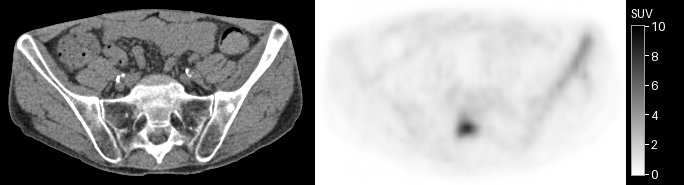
18F-FDG PET/CT, axial view; left: CT; right: PET, darker meaning more uptake.
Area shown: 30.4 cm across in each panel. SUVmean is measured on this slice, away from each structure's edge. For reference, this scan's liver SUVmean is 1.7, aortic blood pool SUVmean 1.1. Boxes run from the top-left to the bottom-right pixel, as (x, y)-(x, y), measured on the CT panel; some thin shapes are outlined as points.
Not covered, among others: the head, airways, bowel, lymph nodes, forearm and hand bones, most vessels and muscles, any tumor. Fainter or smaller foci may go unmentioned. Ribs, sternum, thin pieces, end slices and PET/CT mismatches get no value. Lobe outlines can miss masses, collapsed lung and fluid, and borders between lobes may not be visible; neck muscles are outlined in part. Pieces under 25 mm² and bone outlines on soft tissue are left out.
Pelvic level.
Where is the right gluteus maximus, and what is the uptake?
Outline (38, 117) (82, 137) (96, 156) (83, 155) (38, 130) (34, 125) (34, 119); SUVmean 0.5.
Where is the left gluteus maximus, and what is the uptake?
Outline (268, 117) (274, 117) (274, 124) (264, 135) (236, 152) (223, 153) (231, 137) (250, 130); SUVmean 0.5.
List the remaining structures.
Left iliac vein: (185, 71)-(202, 81)
Left gluteus medius: outline (286, 56) (291, 62) (291, 82) (284, 101) (241, 130) (231, 130) (243, 106) (266, 80) (272, 78) (275, 68); SUVmean 0.8
Sacrum: (100, 82)-(214, 163); SUVmean 1.3 outside the focus
Right ilium: outline (24, 33) (31, 36) (48, 68) (67, 90) (75, 95) (97, 98) (100, 115) (114, 141) (117, 160) (101, 157) (66, 99) (18, 48) (18, 38); SUVmean 1.2
Right iliac vein: (112, 71)-(117, 79)
Left iliac artery: (191, 54)-(197, 61)
Right deep back muscles: (126, 151)-(153, 167); SUVmean 1.0
Left ilium: outline (275, 24) (281, 24) (288, 35) (274, 60) (246, 93) (214, 155) (206, 161) (198, 160) (196, 148) (215, 109) (216, 93) (241, 88) (261, 61); SUVmean 1.7
Right gluteus minimus: outline (23, 57) (47, 80) (59, 98) (49, 93) (32, 76) (23, 62)
Left iliopsoas: outline (263, 37) (253, 63) (234, 87) (225, 89) (217, 82) (208, 81) (198, 70) (198, 63) (214, 54) (221, 54) (229, 62) (236, 63); SUVmean 0.8
Left gluteus minimus: (251, 76)-(267, 93) and (271, 59)-(278, 72)
Right gluteus medius: outline (15, 65) (22, 66) (41, 90) (67, 108) (82, 130) (78, 132) (50, 116) (26, 109) (15, 89); SUVmean 0.7
Right iliopsoas: (43, 51)-(114, 95); SUVmean 0.7
Left deep back muscles: (166, 150)-(188, 166); SUVmean 0.6
Focal uptake at the edge of the sacrum, at (142, 118)-(161, 136): peak SUV 8.1 in this picture.